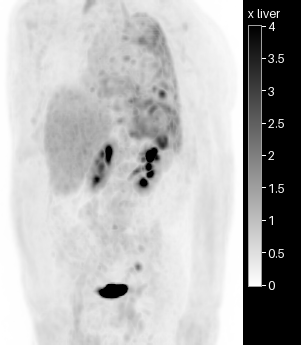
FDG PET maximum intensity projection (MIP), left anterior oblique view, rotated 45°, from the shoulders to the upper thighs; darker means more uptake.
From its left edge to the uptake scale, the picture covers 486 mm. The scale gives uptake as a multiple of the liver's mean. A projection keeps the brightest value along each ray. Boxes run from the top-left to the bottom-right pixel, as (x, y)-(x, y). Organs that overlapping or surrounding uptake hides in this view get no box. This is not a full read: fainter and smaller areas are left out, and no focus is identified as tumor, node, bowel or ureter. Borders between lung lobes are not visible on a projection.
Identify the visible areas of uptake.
From top to bottom:
Liver: (40, 88)-(116, 200); projected value about 1.1 x the liver's mean
Right kidney: (82, 137)-(119, 198); peak above 4 times the liver's mean, the top of the scale
Left kidney: (126, 139)-(165, 198); peak above 4 times the liver's mean, the top of the scale
Urinary bladder: (93, 282)-(130, 303); peak above 4 times the liver's mean, the top of the scale
A focus of increased uptake lies over a left rib, at (158, 89)-(165, 100); peak uptake 3.2 times the liver's mean. Focal uptake in the lower chest or upper abdomen, left of the midline, at (147, 104)-(157, 115): peak uptake 2.4 times the liver's mean. An area of increased uptake lies in the chest, left of the midline, covering (136, 24)-(170, 60); peak uptake 2.1 times the liver's mean. A focus of increased uptake lies in the chest, left of the midline, at (155, 101)-(176, 113); peak uptake 2.1 times the liver's mean. A focus of increased uptake lies in the chest, left of the midline, at (134, 108)-(138, 115); peak uptake 1.9 times the liver's mean. Focal uptake in the chest, left of the midline, at (134, 84)-(141, 90): peak uptake 1.8 times the liver's mean.
There is also increased uptake at (154, 134)-(169, 150) on this projection (peak uptake 3.3 times the liver's mean).